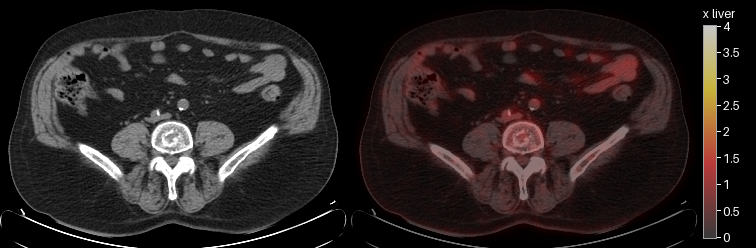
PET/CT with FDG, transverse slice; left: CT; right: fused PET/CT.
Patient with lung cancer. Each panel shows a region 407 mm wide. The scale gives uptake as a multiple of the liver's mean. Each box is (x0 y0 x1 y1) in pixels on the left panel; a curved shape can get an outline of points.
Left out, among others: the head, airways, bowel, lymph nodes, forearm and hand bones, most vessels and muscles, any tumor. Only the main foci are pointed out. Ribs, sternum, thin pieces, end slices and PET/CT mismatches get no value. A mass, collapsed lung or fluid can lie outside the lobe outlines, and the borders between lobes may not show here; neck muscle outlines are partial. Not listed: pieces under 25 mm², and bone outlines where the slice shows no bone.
Level of the iliac crests.
The left common iliac artery is at (177 99 188 109). The right common iliac artery is at (151 109 159 115). Left common iliac vein: (160 113 170 118). Right common iliac vein at (148 115 158 122). Left deep back muscles, (179 173 218 210), mean uptake 0.3 times the liver's. Right deep back muscles (121 170 166 209): mean uptake 0.3 times the liver's. The left gluteus medius is at (240 152 266 170). Right gluteus medius at (79 158 97 168). The left psoas is at (197 122 231 153), mean uptake 0.3 times the liver's. Right psoas, (112 124 146 158), mean uptake 0.3 times the liver's. Left ilium at outline 271,127 276,128 272,137 248,154 221,180 219,172 223,165. Right ilium at outline 79,145 87,146 104,156 119,170 120,176 116,179 112,177 85,155. Vertebrae (parts of two levels), (152 122 192 153) and (184 158 194 170) and (149 159 157 169) and outline 160,160 171,169 183,160 189,167 175,179 173,199 169,198 167,177 161,170 156,169, mean uptake 0.6 times the liver's.